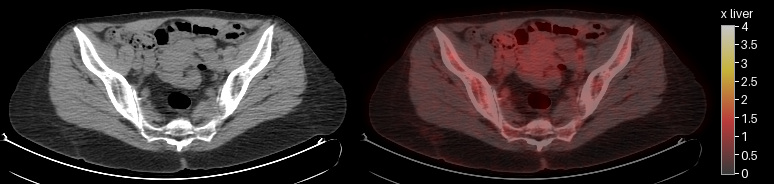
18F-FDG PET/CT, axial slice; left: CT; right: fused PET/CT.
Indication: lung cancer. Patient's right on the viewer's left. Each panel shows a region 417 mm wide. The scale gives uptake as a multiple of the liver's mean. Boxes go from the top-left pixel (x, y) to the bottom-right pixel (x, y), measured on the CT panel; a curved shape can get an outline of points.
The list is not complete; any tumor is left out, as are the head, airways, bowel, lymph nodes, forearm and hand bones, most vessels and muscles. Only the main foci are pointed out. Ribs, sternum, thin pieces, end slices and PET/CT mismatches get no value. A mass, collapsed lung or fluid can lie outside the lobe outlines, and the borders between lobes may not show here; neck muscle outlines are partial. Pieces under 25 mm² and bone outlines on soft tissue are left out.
Pelvic level.
Right iliac artery at (136, 52) to (140, 58). Left iliac vein at (215, 60) to (223, 72). Right iliac vein: (133, 59) to (141, 69). Left gluteus maximus, outline (288, 91) (297, 93) (297, 102) (292, 108) (246, 128) (224, 143) (214, 142) (216, 134) (244, 112), about 0.3 x liver. Right gluteus maximus, outline (54, 92) (133, 128) (145, 141) (145, 146) (135, 146) (68, 120) (57, 109), about 0.3 x liver. Left gluteus medius (246, 39) to (302, 103): about 0.3 x liver. Right gluteus medius, (50, 47) to (112, 110), about 0.3 x liver. Left gluteus minimus, outline (277, 31) (287, 37) (284, 54) (274, 68) (252, 82) (253, 76) (273, 53) (273, 35), about 0.3 x liver. Right gluteus minimus outline (70, 36) (75, 41) (82, 61) (101, 81) (101, 89) (72, 62) (67, 52): about 0.4 x liver. Left iliopsoas muscle, outline (264, 25) (266, 29) (247, 59) (237, 68) (227, 67) (221, 59) (221, 52) (228, 47) (240, 45), about 0.3 x liver. Right iliopsoas muscle (91, 36) to (133, 73): about 0.3 x liver. The left iliac bone is at outline (271, 26) (273, 29) (268, 61) (250, 79) (235, 108) (224, 117) (225, 108) (220, 103) (220, 98) (229, 75) (250, 59), about 0.7 x liver. Right iliac bone outline (75, 27) (87, 38) (102, 62) (122, 76) (128, 84) (136, 105) (137, 123) (124, 117) (116, 109) (104, 82) (84, 63) (73, 29): about 0.8 x liver. Sacrum, outline (137, 104) (143, 119) (154, 128) (162, 128) (179, 120) (199, 128) (216, 120) (215, 132) (209, 140) (195, 138) (179, 150) (175, 144) (164, 139) (149, 141) (138, 125), about 0.6 x liver.